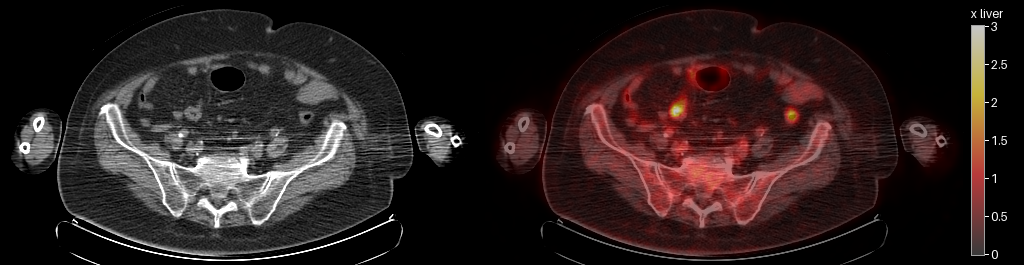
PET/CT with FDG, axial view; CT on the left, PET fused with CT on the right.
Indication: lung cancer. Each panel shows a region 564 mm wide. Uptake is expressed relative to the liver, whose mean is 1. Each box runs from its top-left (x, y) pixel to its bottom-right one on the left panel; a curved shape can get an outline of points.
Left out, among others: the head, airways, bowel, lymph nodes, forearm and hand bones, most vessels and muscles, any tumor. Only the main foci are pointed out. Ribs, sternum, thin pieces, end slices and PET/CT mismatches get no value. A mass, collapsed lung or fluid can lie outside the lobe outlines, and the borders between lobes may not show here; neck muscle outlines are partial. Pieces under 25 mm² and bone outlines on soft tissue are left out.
The slice passes through the pelvis.
On this slice:
Left iliac artery: (270, 128) to (278, 136)
Right iliac artery: (179, 129) to (187, 137)
Left iliac vein: (250, 147) to (262, 158)
Right iliac vein: (186, 142) to (195, 153)
Left paraspinal muscles: (223, 213) to (245, 226); about 0.4 x liver
Right paraspinal muscles: (187, 206) to (211, 224); about 0.5 x liver
Left gluteus maximus: (274, 198) to (308, 220); about 0.3 x liver
Right gluteus maximus: outline (128, 185) (136, 186) (151, 194) (162, 211) (159, 213) (151, 209) (127, 189); about 0.3 x liver
Left gluteus medius: outline (346, 144) (352, 151) (353, 161) (347, 177) (341, 183) (282, 200) (284, 193) (295, 180) (332, 163); about 0.3 x liver
Right gluteus medius: outline (100, 131) (122, 153) (136, 161) (153, 177) (157, 191) (153, 192) (100, 164) (95, 149) (95, 136); about 0.4 x liver
Left iliacus muscle: outline (325, 129) (325, 142) (316, 158) (292, 169) (282, 170) (278, 167) (312, 145); about 0.3 x liver
Left psoas muscle: (267, 137) to (287, 157); about 0.3 x liver
Right iliacus muscle: outline (126, 126) (143, 143) (164, 149) (168, 157) (156, 158) (136, 147) (127, 137); about 0.5 x liver
Right psoas muscle: (166, 134) to (182, 147)
Left iliac bone: outline (337, 121) (345, 128) (333, 156) (292, 178) (267, 219) (260, 224) (254, 224) (249, 209) (266, 187) (270, 173) (293, 171) (312, 161) (322, 152) (327, 134) (332, 124); about 0.7 x liver
Right iliac bone: outline (108, 104) (117, 107) (123, 131) (135, 147) (157, 160) (172, 164) (173, 176) (186, 199) (180, 215) (174, 216) (163, 203) (161, 188) (147, 162) (117, 142) (113, 136) (106, 118) (100, 114) (101, 108); about 0.8 x liver
Sacrum: (173, 158) to (269, 207) and outline (203, 198) (216, 210) (221, 209) (230, 202) (235, 203) (236, 209) (225, 211) (219, 217) (218, 225) (216, 225) (213, 213) (206, 207) (198, 205) (199, 200); about 0.9 x liver
There is increased uptake outside the named organs at (187, 105) to (196, 115) (peak above the display maximum of 3 x liver).